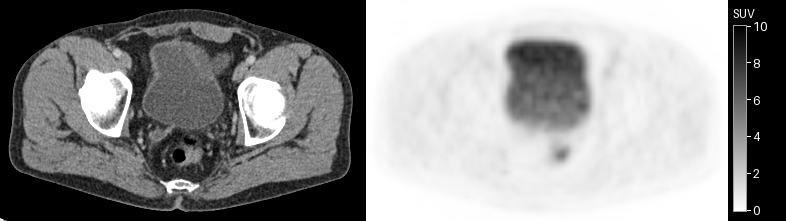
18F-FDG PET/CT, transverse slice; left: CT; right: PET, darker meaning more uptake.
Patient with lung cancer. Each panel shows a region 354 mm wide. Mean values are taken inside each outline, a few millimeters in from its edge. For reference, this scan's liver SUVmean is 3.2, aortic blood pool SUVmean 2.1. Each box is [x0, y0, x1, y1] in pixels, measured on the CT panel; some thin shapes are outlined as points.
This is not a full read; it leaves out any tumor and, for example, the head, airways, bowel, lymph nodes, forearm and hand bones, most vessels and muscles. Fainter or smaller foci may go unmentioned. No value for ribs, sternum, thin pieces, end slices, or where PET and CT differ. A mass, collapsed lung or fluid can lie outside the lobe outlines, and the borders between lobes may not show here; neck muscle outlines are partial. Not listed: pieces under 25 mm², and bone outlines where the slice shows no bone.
Pelvic level.
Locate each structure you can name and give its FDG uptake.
The urinary bladder is at [143, 42, 223, 127], peak SUV 8.7 in this picture. Left external iliac or femoral artery: [247, 54, 255, 63]. Right external iliac or femoral artery: [113, 48, 121, 57]. Left external iliac or femoral vein: [233, 62, 247, 80]. Right external iliac or femoral vein at [119, 53, 132, 67]. Left gluteus maximus, [204, 139, 332, 197], SUVmean 0.7. Right gluteus maximus outline 30,131 54,141 90,148 124,162 149,179 156,192 147,197 90,175 34,166 27,157: SUVmean 0.8. The left gluteus medius is at [298, 78, 338, 147], SUVmean 0.9. Right gluteus medius, [24, 65, 61, 137], SUVmean 0.9. Left gluteus minimus outline 308,71 312,73 312,89 303,126 292,137 281,137 293,118 301,95 302,78: SUVmean 0.8. Right gluteus minimus, [56, 70, 90, 129], SUVmean 1.0. The left iliopsoas is at [250, 48, 298, 77], SUVmean 0.8. Right iliopsoas [73, 41, 120, 70]: SUVmean 1.0. The left ilium and acetabulum are at [237, 76, 284, 144], SUVmean 0.7. Right ilium and acetabulum, [79, 70, 132, 137], SUVmean 0.7. The coccyx or lowest sacrum is at [165, 179, 195, 190]. The left femur is at [253, 90, 286, 119], SUVmean 0.5.